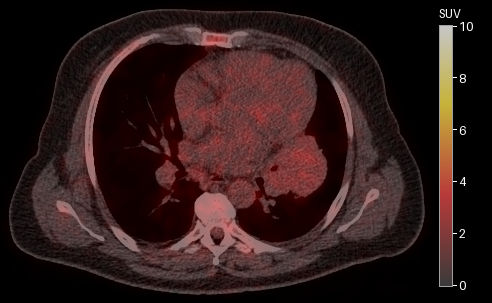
FDG PET/CT, axial view; fused image.
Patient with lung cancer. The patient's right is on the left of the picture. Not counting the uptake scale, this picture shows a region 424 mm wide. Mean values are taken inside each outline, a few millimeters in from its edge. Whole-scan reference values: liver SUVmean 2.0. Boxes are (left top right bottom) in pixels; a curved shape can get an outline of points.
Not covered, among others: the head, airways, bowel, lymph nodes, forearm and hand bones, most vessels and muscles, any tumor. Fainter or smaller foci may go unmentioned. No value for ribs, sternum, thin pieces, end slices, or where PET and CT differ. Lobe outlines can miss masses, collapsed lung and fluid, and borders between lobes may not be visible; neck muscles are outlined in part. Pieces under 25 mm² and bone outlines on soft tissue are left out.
Thoracic level.
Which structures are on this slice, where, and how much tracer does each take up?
| Structure | Location | Uptake |
|---|---|---|
| left lower lobe | (238 189 331 242) | SUVmean 0.8, below the liver |
| right lower lobe | (100 173 200 242) | SUVmean 0.6, well below the liver |
| right middle lobe | (92 44 204 175) | SUVmean 0.6, well below the liver |
| left upper lobe | (306 72 345 200) | SUVmean 0.6, well below the liver |
| right upper lobe | (95 162 119 181) | - |
| myocardium | (246 63 314 140) | SUVmean 1.4, below the liver |
| left atrium | (201 127 265 169) | SUVmean 1.6, below the liver |
| right atrium | (175 81 212 131) | SUVmean 1.5, below the liver |
| left ventricle | (268 77 301 119) and (246 104 257 121) | SUVmean 1.4, below the liver |
| right ventricle | (201 52 277 97) | SUVmean 1.4, below the liver |
| aorta | (228 179 254 208) and (212 101 242 128) | SUVmean 1.4, below the liver |
| left deep back muscles | (223 250 264 269) | SUVmean 0.9 |
| right deep back muscles | (169 249 211 269) | SUVmean 0.9 |
| left scapula | (338 189 378 231) | - |
| right scapula | (57 201 102 239) | - |
| sternum | (199 32 234 47) | - |
| vertebrae (parts of three levels) | (197 194 234 223) and (221 230 233 243) and (201 232 211 243) and (237 243 248 251) and (205 244 230 255) and (188 246 196 251) and (213 258 217 263) | - |
| right ribs | outline 141,38 147,40 140,41 117,62 97,98 91,126 94,186 86,161 86,122 92,96 109,64 and outline 198,222 202,226 202,234 178,251 171,251 172,246 188,235 and (114 229 139 251) | - |
| left ribs | (334 82 351 138) and (322 186 347 229) and outline 233,222 248,236 276,249 255,251 232,234 230,228 | - |